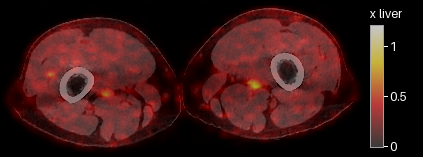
PET/CT with FDG, axial view; fused image.
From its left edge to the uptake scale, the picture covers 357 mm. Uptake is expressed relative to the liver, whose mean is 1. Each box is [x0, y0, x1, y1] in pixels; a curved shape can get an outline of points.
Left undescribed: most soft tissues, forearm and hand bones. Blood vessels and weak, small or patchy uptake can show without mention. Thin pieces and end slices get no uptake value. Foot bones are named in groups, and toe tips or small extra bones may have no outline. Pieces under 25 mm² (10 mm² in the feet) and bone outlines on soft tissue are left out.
The slice passes through the thighs.
Outlined structures:
Left femur: [270, 51, 304, 90]; about 0.1 x liver
Right femur: [59, 65, 94, 102]; about 0.1 x liver